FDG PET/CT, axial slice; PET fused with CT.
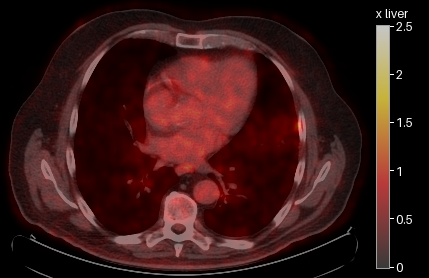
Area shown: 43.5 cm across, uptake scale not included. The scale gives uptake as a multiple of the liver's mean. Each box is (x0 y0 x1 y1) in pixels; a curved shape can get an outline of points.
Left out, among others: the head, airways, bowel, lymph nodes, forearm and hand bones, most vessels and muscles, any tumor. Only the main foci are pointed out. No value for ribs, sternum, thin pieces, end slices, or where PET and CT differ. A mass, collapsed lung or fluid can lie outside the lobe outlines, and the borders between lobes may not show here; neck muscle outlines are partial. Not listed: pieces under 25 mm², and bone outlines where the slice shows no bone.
Chest.
Outlined structures:
- Left lower lobe: (205 153 295 236); mean uptake 0.3 times the liver's
- Right lower lobe: (75 141 177 232); mean uptake 0.3 times the liver's
- Right middle lobe: (76 41 173 164); mean uptake 0.2 times the liver's
- Left upper lobe: (248 55 294 128) and outline 240,132 241,139 249,136 243,147 249,153 263,150 293,158 266,157 254,153 232,157 219,153 and (264 130 274 140) and (289 133 296 141); mean uptake 0.2 times the liver's
- Right upper lobe: (111 40 150 50)
- Myocardium: (199 59 255 133); mean uptake 0.6 times the liver's
- Left atrium: (161 122 218 163); mean uptake 0.8 times the liver's
- Right atrium: (142 81 171 129); mean uptake 0.7 times the liver's
- Left ventricle: (198 72 243 127)
- Right ventricle: (166 57 223 98); mean uptake 0.7 times the liver's
- Aorta: (170 100 196 125) and (193 179 219 204); mean uptake 0.8 times the liver's
- Left deep back muscles: (183 243 218 257); mean uptake 0.2 times the liver's
- Right deep back muscles: (138 241 173 255); mean uptake 0.3 times the liver's
- Left scapula: outline 327,162 329,162 330,164 329,169 324,178 315,185 311,192 302,201 296,203 297,200 301,199 311,190 320,170
- Right scapula: outline 43,160 48,165 58,188 69,201 76,205 75,207 67,203 57,191 54,183 44,176 41,169
- Sternum: (175 33 203 48)
- Vertebrae (parts of two levels): (146 192 208 249) and (175 244 181 255); mean uptake 0.6 times the liver's
- Right ribs: (82 51 103 86) and (70 109 77 134) and (66 150 74 175) and (78 198 96 226) and (115 234 140 243)
- Left ribs: (273 60 293 89) and (298 114 305 141) and (294 161 304 184) and (274 202 290 226) and (218 240 254 248)